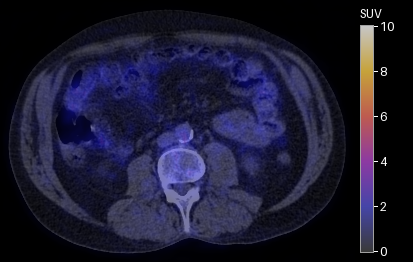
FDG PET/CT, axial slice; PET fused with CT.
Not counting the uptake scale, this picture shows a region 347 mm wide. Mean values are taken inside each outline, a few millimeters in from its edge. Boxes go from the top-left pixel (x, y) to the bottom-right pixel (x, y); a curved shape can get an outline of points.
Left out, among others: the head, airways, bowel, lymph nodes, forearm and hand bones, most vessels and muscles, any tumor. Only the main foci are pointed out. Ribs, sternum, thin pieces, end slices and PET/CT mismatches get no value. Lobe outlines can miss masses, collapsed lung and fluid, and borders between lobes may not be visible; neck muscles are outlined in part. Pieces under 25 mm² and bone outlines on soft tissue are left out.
Abdomen.
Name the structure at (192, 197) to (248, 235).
Left deep back muscles, SUVmean 0.6.
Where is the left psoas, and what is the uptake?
At (205, 143) to (236, 185); SUVmean 0.8.
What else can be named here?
Vertebra: (157, 148) to (204, 230); SUVmean 1.6
Right psoas: (128, 155) to (153, 193); SUVmean 0.7
Inferior vena cava: (157, 132) to (173, 147)
Right deep back muscles: (116, 203) to (181, 239); SUVmean 0.7
Aorta: (174, 123) to (193, 141); SUVmean 2.0